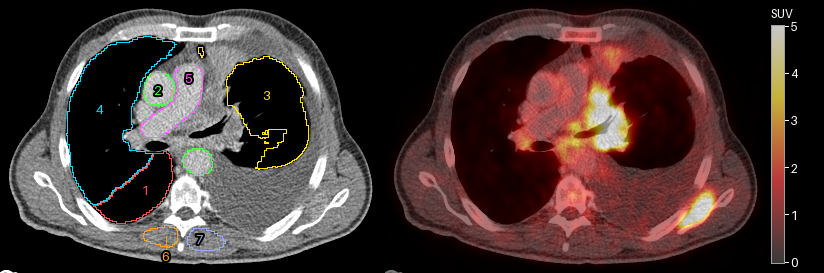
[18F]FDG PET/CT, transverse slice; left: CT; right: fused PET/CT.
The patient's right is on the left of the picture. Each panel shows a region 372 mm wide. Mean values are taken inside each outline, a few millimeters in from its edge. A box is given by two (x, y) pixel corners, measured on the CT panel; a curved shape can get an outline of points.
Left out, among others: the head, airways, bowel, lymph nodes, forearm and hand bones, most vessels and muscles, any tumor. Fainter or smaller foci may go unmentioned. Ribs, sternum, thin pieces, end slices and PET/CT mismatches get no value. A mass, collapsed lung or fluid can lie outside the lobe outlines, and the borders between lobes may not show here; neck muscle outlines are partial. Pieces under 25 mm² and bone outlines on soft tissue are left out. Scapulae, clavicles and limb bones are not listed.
The slice passes through the chest.
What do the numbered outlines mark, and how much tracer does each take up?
1: lower lobe of the right lung, mean SUV 0.5
2: aorta, mean SUV 1.2
3: upper lobe of the left lung, mean SUV 0.5
4: upper lobe of the right lung, mean SUV 0.3
5: pulmonary artery, mean SUV 1.1
6: right paraspinal muscles, mean SUV 0.7
7: left paraspinal muscles, mean SUV 0.7
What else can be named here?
Lower lobe of the left lung: (226, 128)-(285, 167)
Sternum: (175, 27)-(216, 41)
Vertebrae (parts of two levels): (170, 176)-(201, 212) and (164, 215)-(204, 235) and (178, 242)-(183, 249); mean SUV 1.7
Right ribs: (67, 64)-(82, 92) and (60, 139)-(69, 167) and outline (78, 199) (82, 199) (88, 204) (110, 227) (117, 229) (107, 230) (96, 226) (84, 214) and (162, 200)-(167, 208)
Left ribs: (300, 62)-(319, 92) and (309, 158)-(325, 187) and (205, 201)-(211, 210) and outline (295, 211) (299, 211) (296, 220) (276, 237) (269, 240) (257, 238) (262, 238) (267, 228) (282, 221)
Increased uptake in the chest, left of the midline, next to the upper lobe of the left lung and the lower lobe of the left lung covers (173, 82)-(244, 155) (peak above the display maximum of SUV 5). Focal uptake in the chest, left of the midline, next to a left rib, at (292, 190)-(330, 228): peak above the display maximum of SUV 5.